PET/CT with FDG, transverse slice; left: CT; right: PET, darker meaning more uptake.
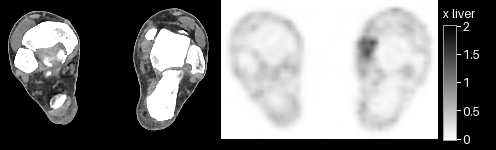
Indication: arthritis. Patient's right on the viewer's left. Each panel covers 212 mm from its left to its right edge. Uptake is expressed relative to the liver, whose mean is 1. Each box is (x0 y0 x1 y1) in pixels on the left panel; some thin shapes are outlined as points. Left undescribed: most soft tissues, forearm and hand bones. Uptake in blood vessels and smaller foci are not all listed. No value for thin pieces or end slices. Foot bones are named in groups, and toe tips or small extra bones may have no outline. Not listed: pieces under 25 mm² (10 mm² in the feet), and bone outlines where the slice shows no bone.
The slice passes through the ankles or feet.
| Structure | Location | Uptake |
|---|---|---|
| left fibula | (186 45 205 73) | mean uptake 0.1 times the liver's |
| right fibula | (15 48 39 71) | mean uptake 0.1 times the liver's |
| left tibia | (146 28 159 41) | - |
| right tibia | (23 22 77 55) | mean uptake 0.1 times the liver's |
| left tarsal bones | (147 29 189 121) | mean uptake 0.1 times the liver's |
| right tarsal bones | (34 45 65 75) and (52 95 65 110) | - |
Focal uptake in the left ankle or foot, next to the left tarsal bones, at (138 37 155 60): peak uptake 1.4 times the liver's mean. Blood vessels and other physiologic uptake can look like this, as can disease.